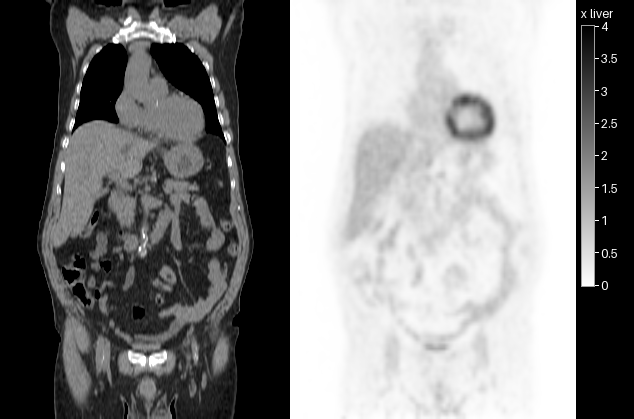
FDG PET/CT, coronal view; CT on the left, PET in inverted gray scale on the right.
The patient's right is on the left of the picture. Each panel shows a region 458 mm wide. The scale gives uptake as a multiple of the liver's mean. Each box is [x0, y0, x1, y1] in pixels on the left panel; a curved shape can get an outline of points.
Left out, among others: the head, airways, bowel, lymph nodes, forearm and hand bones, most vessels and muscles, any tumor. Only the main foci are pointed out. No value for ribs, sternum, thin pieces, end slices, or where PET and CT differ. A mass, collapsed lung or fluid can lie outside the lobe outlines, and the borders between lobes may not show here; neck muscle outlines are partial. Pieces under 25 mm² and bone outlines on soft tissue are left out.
The plane lies in the middle of the trunk.
Urinary bladder [133, 344, 159, 349]: peak uptake 1.3 times the liver's mean. Gallbladder: [97, 188, 105, 196]. The liver is at [52, 122, 156, 246], mean uptake on this slice 1.0 times the whole liver's mean. Left lower lobe: [206, 128, 223, 140]. Right middle lobe, [74, 88, 121, 127], mean uptake 0.3 times the liver's. Left upper lobe [151, 44, 220, 127]: mean uptake 0.2 times the liver's. The right upper lobe is at [81, 44, 126, 93], mean uptake 0.2 times the liver's. Pancreas, [116, 197, 135, 227] and [165, 178, 198, 193], mean uptake 0.6 times the liver's. Spleen: [219, 181, 221, 187]. The stomach is at [163, 144, 203, 177], mean uptake 0.7 times the liver's. The myocardium is at outline 175,94 178,97 191,97 201,106 204,124 201,133 198,133 193,140 169,140 168,137 164,137 163,133 159,133 154,109 159,105 162,97 174,97, mean uptake 2.4 times the liver's. Right atrium [114, 88, 144, 130]: mean uptake 0.8 times the liver's. Left ventricle, [164, 100, 198, 133], mean uptake 1.3 times the liver's. Right ventricle [143, 109, 157, 133]: mean uptake 0.9 times the liver's. The aorta is at [125, 50, 152, 102] and [139, 203, 148, 255], mean uptake 0.7 times the liver's. Left femoral artery at [192, 341, 197, 359]. Right femoral artery: [96, 338, 103, 368]. Left femoral vein at [187, 353, 189, 359]. Right femoral vein at [104, 344, 109, 365]. Portal and splenic vein [109, 172, 131, 190] and [164, 188, 168, 193]: mean uptake 0.7 times the liver's. The main pulmonary artery is at [150, 75, 167, 96], mean uptake 0.8 times the liver's. Right iliopsoas: [74, 328, 87, 349]. Left pubic bone near the pubic tubercle, [149, 350, 165, 365], mean uptake 0.5 times the liver's. The right pubic bone near the pubic tubercle is at [128, 350, 144, 365], mean uptake 0.5 times the liver's. Right clavicle: [125, 19, 130, 24]. Sternum: [125, 22, 162, 40]. Right ribs at [97, 47, 101, 52] and [84, 66, 87, 74] and [77, 84, 80, 93] and [75, 100, 77, 108] and [70, 119, 74, 130] and [63, 138, 67, 146] and [61, 163, 64, 171] and [57, 184, 60, 193]. Left ribs at [187, 44, 193, 52] and [203, 63, 208, 68] and [210, 78, 214, 87] and [215, 97, 218, 105] and [218, 116, 222, 124] and [224, 131, 229, 143] and [228, 156, 231, 165].